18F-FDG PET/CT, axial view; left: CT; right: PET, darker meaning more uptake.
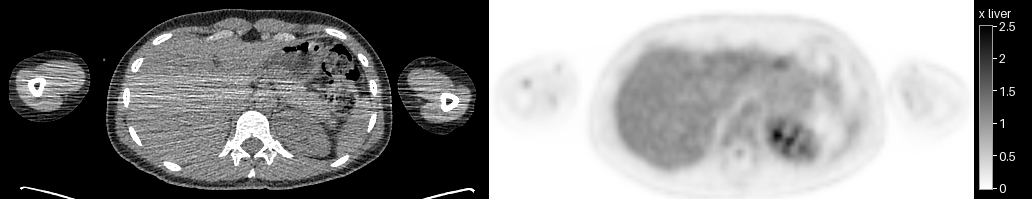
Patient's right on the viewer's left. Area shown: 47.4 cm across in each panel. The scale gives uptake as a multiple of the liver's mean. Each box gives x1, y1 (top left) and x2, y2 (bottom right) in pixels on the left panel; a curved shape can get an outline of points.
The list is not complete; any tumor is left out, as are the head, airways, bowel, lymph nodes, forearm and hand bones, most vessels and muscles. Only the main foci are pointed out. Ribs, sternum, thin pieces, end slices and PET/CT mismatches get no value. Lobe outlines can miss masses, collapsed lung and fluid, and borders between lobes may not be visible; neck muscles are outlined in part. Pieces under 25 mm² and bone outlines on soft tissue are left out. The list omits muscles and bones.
Abdominal level.
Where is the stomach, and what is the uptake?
At x1=276 y1=40 x2=324 y2=85; mean uptake 0.7 times the liver's.
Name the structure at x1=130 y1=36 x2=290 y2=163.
Liver, here 1.0 times the whole liver's mean.
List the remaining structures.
Left kidney: x1=280 y1=110 x2=329 y2=155; mean uptake 1.4 times the liver's
Pancreas: x1=276 y1=72 x2=330 y2=118; mean uptake 0.8 times the liver's
Spleen: x1=324 y1=98 x2=370 y2=155
Aorta: x1=256 y1=90 x2=276 y2=111; mean uptake 0.8 times the liver's
Increased uptake in or close to the left kidney lies at x1=285 y1=131 x2=292 y2=139; peak over 2.5 x liver, where the scale ends.